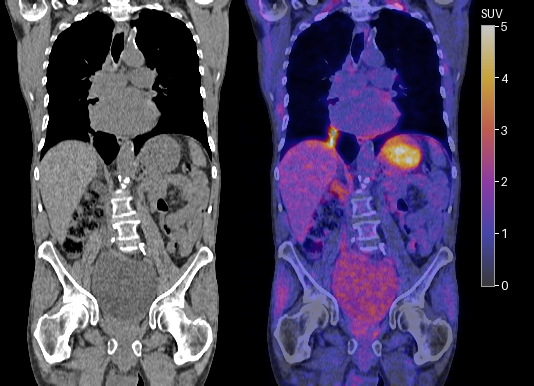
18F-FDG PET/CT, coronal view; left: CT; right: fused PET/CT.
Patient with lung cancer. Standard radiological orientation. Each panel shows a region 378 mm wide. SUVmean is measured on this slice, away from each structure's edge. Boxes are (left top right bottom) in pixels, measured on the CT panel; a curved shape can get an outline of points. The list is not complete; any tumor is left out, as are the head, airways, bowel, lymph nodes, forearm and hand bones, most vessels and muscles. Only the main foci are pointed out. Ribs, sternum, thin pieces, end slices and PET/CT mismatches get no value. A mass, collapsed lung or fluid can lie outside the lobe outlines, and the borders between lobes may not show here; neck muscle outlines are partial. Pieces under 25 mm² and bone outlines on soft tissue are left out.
The plane lies in the middle of the trunk.
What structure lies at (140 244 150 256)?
Left iliac artery.
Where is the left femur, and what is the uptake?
At (157 307 211 364); SUVmean about 0.4.
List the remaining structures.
Right iliopsoas: outline 98,225 102,225 103,235 97,254 90,262 88,270 89,284 88,288 85,289 66,271 58,258 58,253 67,262 71,264 76,262 80,258 91,232; SUVmean about 0.9
Left gluteus maximus: (178 373 191 385); SUVmean about 0.5
Left atrium: (93 90 148 130); SUVmean about 1.2, below the liver
Left pubic bone: (132 339 140 355); SUVmean about 0.6
Right gluteus minimus: (45 262 59 310); SUVmean about 0.8
Left gluteus medius: (201 268 215 314); SUVmean about 1.2
Right ribs: (105 7 109 12) and (75 13 86 20) and (60 24 69 29) and (51 36 56 40) and (45 49 50 53) and (43 62 48 68) and (42 77 45 85) and (44 94 48 106) and (42 116 48 130) and (38 139 44 149) and (34 167 37 179) and (38 204 41 209)
Left gluteus minimus: (188 270 201 314); SUVmean about 0.7
Stomach: (140 135 179 171); SUVmean about 3.7, well above the liver
Right lower lobe: (41 109 117 162); SUVmean about 0.4 away from the focus, well below the liver
Vertebrae (parts of six levels): (108 0 128 6) and (110 4 128 20) and (115 189 121 192) and (110 197 134 216) and (113 221 139 239) and (120 245 136 250); SUVmean about 1.2
Urinary bladder: (96 290 148 321); peak SUV 2.9 in this picture
Left lower lobe: outline 177,103 201,103 201,117 205,124 205,136 210,155 206,146 197,138 190,134 174,132 173,130 152,134 141,142 136,153 134,143 136,137 150,133 162,117 160,111 167,111; SUVmean about 0.3, well below the liver
Pulmonary artery: (91 73 126 95) and (131 69 151 83); SUVmean about 1.1, below the liver
Right humerus: (19 0 46 20); SUVmean about 0.7
Spleen: (188 139 205 166); SUVmean about 1.3, below the liver
Right gluteus medius: (32 272 45 316); SUVmean about 1.7
Liver: (39 141 97 243); SUVmean about 1.8
Right upper lobe: (46 13 112 91); SUVmean about 0.3, well below the liver
Left humerus: (194 0 212 5)
Right ilium and acetabulum: outline 46,240 52,245 65,271 79,287 87,290 94,298 97,304 98,317 95,325 91,323 91,315 88,310 87,314 82,306 66,304 63,301 63,285 51,262 42,256 38,256 38,247; SUVmean about 0.7
Pancreas: (146 169 155 177)
Right clavicle: (66 0 76 5)
Myocardium: (141 109 156 128)
Right iliac artery: (105 238 113 246) and (89 268 92 271)
Right pubic bone: (108 339 116 353); SUVmean about 0.7
Right scapula: (52 0 59 8)
Left ilium and acetabulum: outline 201,245 208,247 212,253 212,258 201,265 192,275 188,286 184,290 183,306 180,308 169,306 160,314 157,314 155,327 152,329 149,325 149,311 152,302 157,296 170,289 187,271; SUVmean about 0.7
Aorta: (116 141 133 179) and (122 51 144 65); SUVmean about 1.2, below the liver
Right femur: (34 302 87 363); SUVmean about 0.4
Left upper lobe: (130 9 201 111); SUVmean about 0.3, well below the liver
Right adrenal gland: (96 169 100 175)
Right middle lobe: (48 88 95 111); SUVmean about 0.4, well below the liver
Left iliopsoas: outline 138,206 144,206 153,221 165,252 174,266 181,266 194,255 186,271 164,291 157,291 159,272 145,239 145,232 141,226 142,214; SUVmean about 0.8
Left ventricle: (142 114 146 121)
Left ribs: (145 4 161 8) and (131 7 136 10) and (171 13 180 18) and (185 22 192 29) and (193 36 198 42) and (197 51 201 57) and (199 67 203 74) and (199 86 205 96) and (202 112 207 126) and (207 137 214 149) and (212 167 215 177) and (208 206 210 211)
A focus of increased uptake lies at the edge of the right lower lobe, at (87 127 98 147); peak over SUV 5, where the scale ends.